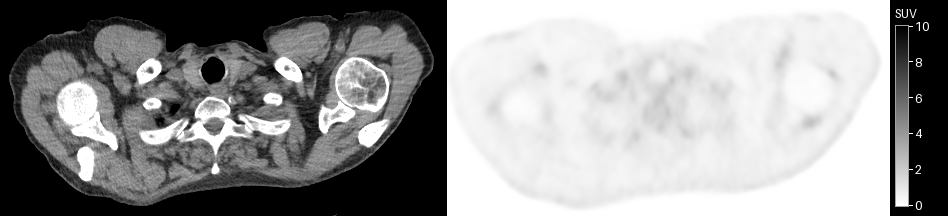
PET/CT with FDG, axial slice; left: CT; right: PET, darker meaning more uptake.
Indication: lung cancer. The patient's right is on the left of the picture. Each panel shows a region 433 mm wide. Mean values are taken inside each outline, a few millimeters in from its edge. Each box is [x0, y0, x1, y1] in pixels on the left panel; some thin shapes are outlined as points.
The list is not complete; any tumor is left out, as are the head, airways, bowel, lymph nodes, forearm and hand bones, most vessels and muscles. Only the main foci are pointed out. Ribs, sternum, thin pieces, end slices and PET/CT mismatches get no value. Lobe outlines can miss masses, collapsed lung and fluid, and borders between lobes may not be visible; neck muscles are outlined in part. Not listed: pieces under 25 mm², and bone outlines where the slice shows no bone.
Level of the thoracic inlet.
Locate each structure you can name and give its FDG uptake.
| Structure | Location | Uptake |
|---|---|---|
| left lobe of the thyroid | [226, 59, 239, 84] | - |
| right lobe of the thyroid | [184, 63, 202, 87] | mean SUV 1.4 |
| left paraspinal muscles | [222, 137, 256, 165] | mean SUV 0.8 |
| right paraspinal muscles | [177, 140, 210, 170] | mean SUV 0.8 |
| left clavicle | [275, 57, 302, 82] | mean SUV 0.4 |
| right clavicle | [137, 59, 160, 84] | mean SUV 0.3 |
| left humerus | [335, 57, 388, 111] | mean SUV 0.2 |
| right humerus | [57, 81, 97, 126] | mean SUV 0.3 |
| left scapula | [319, 100, 356, 131] and [358, 119, 387, 146] | mean SUV 0.6 |
| right scapula | [71, 113, 117, 180] | mean SUV 0.7 |
| vertebrae (parts of two levels) | [195, 97, 229, 119] and outline 227,120 244,125 251,136 227,134 216,150 200,136 184,142 178,140 181,133 195,123 199,123 209,136 218,136 and [212, 165, 217, 172] | mean SUV 1.7 |
| right ribs | [144, 98, 161, 109] and [141, 120, 187, 143] | - |
| left ribs | [263, 93, 280, 105] and [239, 115, 288, 133] | - |